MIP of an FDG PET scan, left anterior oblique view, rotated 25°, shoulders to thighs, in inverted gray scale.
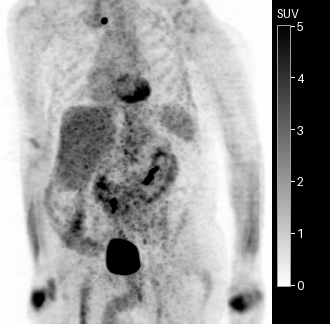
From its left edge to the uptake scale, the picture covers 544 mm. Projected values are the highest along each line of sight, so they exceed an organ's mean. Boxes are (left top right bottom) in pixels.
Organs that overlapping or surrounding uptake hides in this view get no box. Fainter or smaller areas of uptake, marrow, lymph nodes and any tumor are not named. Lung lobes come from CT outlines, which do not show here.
The heart is at (81 70 152 110), peak over SUV 5, where the scale ends. Spleen, (149 101 196 152), projected value about SUV 2.2. Liver, (48 105 123 194), projected value about SUV 3.0. Left kidney (138 146 180 204): peak over SUV 5, where the scale ends. Right kidney, (89 173 109 200), peak over SUV 5, where the scale ends. Urinary bladder (103 236 142 279): peak over SUV 5, where the scale ends.
Focal uptake in the right lung field, in or next to the right upper lobe, at (100 17 108 25): peak over SUV 5, where the scale ends. There is a focus of increased uptake in or next to an elbow, forearm or hand (peak over SUV 5, where the scale ends), at (32 292 45 308). Focal uptake in or next to an elbow, forearm or hand, at (230 296 246 311): peak over SUV 5, where the scale ends.
Further increased uptake at (72 218 82 230) (peak over SUV 5, where the scale ends) lies outside the named organs, though on this projection it may overlap them. There is also increased uptake at (97 194 119 215) on this projection (peak over SUV 5, where the scale ends).